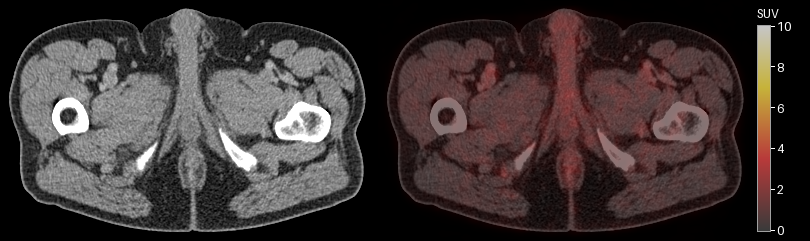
FDG PET/CT, axial view; left: CT; right: fused PET/CT.
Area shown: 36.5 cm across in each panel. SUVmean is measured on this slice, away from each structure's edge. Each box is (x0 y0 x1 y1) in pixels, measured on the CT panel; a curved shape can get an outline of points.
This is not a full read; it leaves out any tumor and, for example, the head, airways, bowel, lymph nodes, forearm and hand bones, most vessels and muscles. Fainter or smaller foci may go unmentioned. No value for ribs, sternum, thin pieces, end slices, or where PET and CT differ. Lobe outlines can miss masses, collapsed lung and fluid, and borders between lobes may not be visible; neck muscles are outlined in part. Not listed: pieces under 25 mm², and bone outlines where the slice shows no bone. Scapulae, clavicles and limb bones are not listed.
Pelvic level.
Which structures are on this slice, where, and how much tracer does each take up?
Structures:
Left gluteus maximus: (235 155 343 215); SUVmean about 0.6
Right gluteus maximus: (39 156 146 214); SUVmean about 0.6
Left iliopsoas: (281 90 297 104)
Left hip bone: outline 219,128 242,152 254,156 255,163 251,168 238,166 230,157 222,143; SUVmean about 0.8
Right hip bone: (136 144 155 169)